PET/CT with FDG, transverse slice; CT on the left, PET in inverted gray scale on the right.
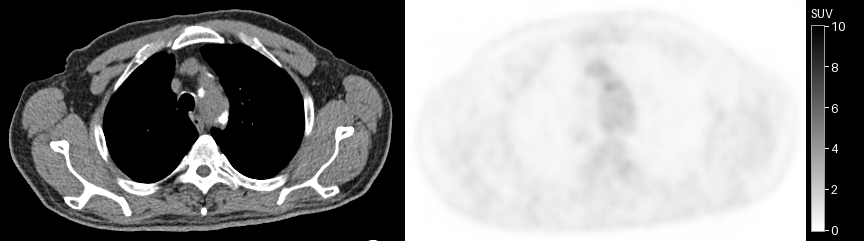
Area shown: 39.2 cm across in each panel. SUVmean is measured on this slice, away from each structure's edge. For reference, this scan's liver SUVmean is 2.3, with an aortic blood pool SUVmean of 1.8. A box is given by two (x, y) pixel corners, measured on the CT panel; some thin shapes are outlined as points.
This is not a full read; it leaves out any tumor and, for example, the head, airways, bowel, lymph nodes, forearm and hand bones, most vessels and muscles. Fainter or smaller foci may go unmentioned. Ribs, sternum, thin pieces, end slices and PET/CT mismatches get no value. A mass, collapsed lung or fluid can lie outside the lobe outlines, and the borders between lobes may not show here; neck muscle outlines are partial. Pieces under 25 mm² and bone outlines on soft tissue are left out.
Thoracic level.
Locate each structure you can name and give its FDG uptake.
[{"structure": "upper lobe of the left lung", "location": "(202, 46)-(302, 179)", "uptake": "mean SUV 0.4, well below the liver"}, {"structure": "upper lobe of the right lung", "location": "(103, 53)-(198, 182)", "uptake": "mean SUV 0.5, well below the liver"}, {"structure": "aorta", "location": "(202, 84)-(222, 112)"}, {"structure": "left paraspinal muscles", "location": "(210, 186)-(239, 209)", "uptake": "mean SUV 0.8"}, {"structure": "right paraspinal muscles", "location": "(166, 184)-(199, 209)", "uptake": "mean SUV 0.9"}, {"structure": "left scapula", "location": "outline (341, 126) (352, 127) (353, 131) (339, 141) (335, 157) (317, 178) (322, 187) (336, 187) (337, 191) (323, 196) (310, 186) (302, 186) (291, 190) (279, 203) (283, 188) (306, 182) (331, 158) (336, 145) (335, 133)", "uptake": "mean SUV 0.8"}, {"structure": "right scapula", "location": "outline (61, 140) (68, 144) (73, 170) (91, 184) (122, 197) (130, 211) (128, 215) (115, 200) (99, 194) (91, 196) (79, 208) (65, 201) (66, 197) (79, 196) (83, 185) (69, 169) (64, 155) (50, 145)", "uptake": "mean SUV 0.9"}, {"structure": "sternum", "location": "(172, 26)-(223, 48)"}, {"structure": "vertebra", "location": "(176, 137)-(236, 191)", "uptake": "mean SUV 1.5"}, {"structure": "right ribs", "location": "(114, 53)-(145, 89) and (96, 127)-(107, 160) and (176, 159)-(186, 171) and (119, 181)-(158, 194)"}, {"structure": "left ribs", "location": "(250, 40)-(281, 66) and (305, 98)-(312, 134) and outline (222, 156) (238, 173) (247, 178) (284, 179) (269, 190) (250, 188) (238, 183) (223, 168)"}]